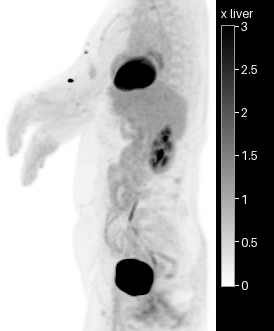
FDG PET maximum intensity projection (MIP), seen from the left side, from the shoulders to the upper thighs; darker means more uptake.
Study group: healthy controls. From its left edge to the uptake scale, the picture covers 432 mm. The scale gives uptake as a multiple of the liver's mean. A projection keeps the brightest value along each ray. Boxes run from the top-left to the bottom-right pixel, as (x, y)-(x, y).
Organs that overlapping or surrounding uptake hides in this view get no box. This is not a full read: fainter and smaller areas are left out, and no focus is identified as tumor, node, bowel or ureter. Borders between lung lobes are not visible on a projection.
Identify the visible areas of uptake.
| Structure | Location | Uptake |
|---|---|---|
| heart | (107, 48)-(164, 94) | peak above 3 times the liver's mean, the top of the scale |
| liver | (104, 74)-(187, 150) | projected value about 1.1 x the liver's mean |
| urinary bladder | (114, 258)-(153, 297) | peak above 3 times the liver's mean, the top of the scale |
| kidney region | (143, 120)-(176, 177) | peak above 3 times the liver's mean, the top of the scale |
There is also increased uptake at (115, 258)-(130, 266) on this projection (peak above 3 times the liver's mean, the top of the scale).